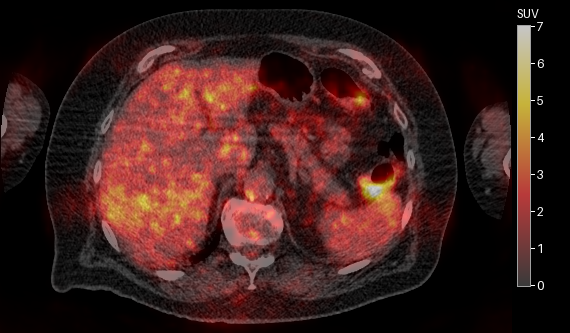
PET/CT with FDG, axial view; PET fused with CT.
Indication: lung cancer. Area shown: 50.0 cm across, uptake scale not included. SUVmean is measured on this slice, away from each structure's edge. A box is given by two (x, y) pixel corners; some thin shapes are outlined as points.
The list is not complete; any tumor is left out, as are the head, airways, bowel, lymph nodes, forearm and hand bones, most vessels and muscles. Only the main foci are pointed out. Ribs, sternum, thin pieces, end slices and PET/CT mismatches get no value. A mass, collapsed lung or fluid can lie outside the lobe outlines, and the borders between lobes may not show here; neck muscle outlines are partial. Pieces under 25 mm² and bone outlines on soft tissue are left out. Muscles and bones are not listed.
Abdominal level.
Liver, (101, 57)-(259, 262), SUVmean 2.3 outside the foci. The right lower lobe is at (191, 229)-(219, 262). The pancreas is at outline (271, 125) (288, 128) (305, 140) (308, 151) (348, 192) (347, 204) (329, 201) (315, 190) (300, 159) (292, 156) (291, 147) (274, 138), SUVmean 1.4. The spleen is at (315, 189)-(402, 261), SUVmean 2.3. Stomach, (255, 51)-(316, 108), SUVmean 0.6; within 1 cm of its outline or inside it: peak SUV 4.3 in this picture. Aorta (244, 171)-(274, 201): SUVmean 1.8. Inferior vena cava: (214, 160)-(233, 174). Portal and splenic vein at (203, 131)-(216, 139) and (300, 171)-(310, 182).
Focal uptake in the liver, at (175, 214)-(179, 222): peak SUV 5.0 in this picture. Focal uptake in the lower chest or upper abdomen, left of the midline, at (357, 95)-(362, 103): peak SUV 4.7 in this picture. A focus of increased uptake lies in the liver, at (180, 202)-(185, 206); peak SUV 4.5 in this picture. There is a focus of increased uptake in the liver (peak SUV 4.5 in this picture), at (109, 203)-(119, 218).
There is increased uptake at (362, 178)-(393, 200) (peak above SUV 7, the top of the scale).